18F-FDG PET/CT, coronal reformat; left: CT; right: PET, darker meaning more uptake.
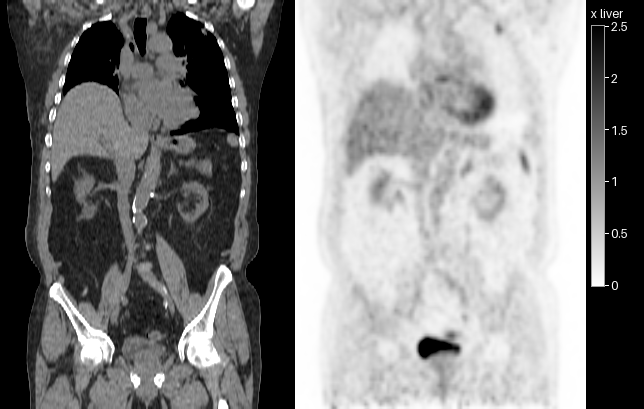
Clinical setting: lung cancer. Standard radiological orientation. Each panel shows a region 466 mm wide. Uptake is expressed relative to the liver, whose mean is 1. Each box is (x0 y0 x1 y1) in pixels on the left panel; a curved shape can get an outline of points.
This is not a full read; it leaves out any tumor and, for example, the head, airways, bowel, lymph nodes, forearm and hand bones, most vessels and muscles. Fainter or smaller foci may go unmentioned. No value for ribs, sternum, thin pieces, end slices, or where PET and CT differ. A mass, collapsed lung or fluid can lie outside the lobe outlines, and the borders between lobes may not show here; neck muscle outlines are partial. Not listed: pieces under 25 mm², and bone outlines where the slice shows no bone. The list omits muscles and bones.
The plane lies in the middle of the trunk.
Outlined structures:
Left adrenal: (168 162 176 177)
Bladder: (122 337 165 358); peak above the display maximum of 2.5 x liver
Left kidney: (178 181 208 221); about 0.8 x liver
Right kidney: (74 175 96 218); about 0.8 x liver
Liver: (51 84 147 180); here 1.0 times the whole liver's mean
Lower lobe of the left lung: (172 100 238 133) and (211 81 230 96); about 0.1 x liver
Middle lobe of the right lung: (97 69 117 90)
Upper lobe of the left lung: (167 12 230 111); about 0.3 x liver
Upper lobe of the right lung: (64 22 122 93); about 0.2 x liver
Pancreas: (192 159 211 177); about 0.4 x liver
Spleen: (227 134 236 146)
Stomach with its contents: (159 134 195 155); about 0.8 x liver
Heart muscle: outline 177,87 183,87 184,91 188,91 191,94 197,111 195,118 191,118 186,124 180,124 179,127 173,127 172,130 168,130 167,127 163,127 161,124 162,119 163,122 173,122 174,119 179,119 180,116 183,116 185,111 183,100 175,93; about 1.6 x liver
Left atrium: (135 78 173 115); about 0.9 x liver
Right atrium: (123 94 149 124); about 0.8 x liver
Left ventricle: (161 94 184 121); about 1.3 x liver
Aorta: (132 159 160 230) and (148 34 171 52); about 0.8 x liver
Left iliac artery: (163 287 166 292)
Left iliac vein: outline 138,269 147,269 160,281 162,289 165,293 168,293 173,303 173,314 169,311 169,306 163,293 155,289 154,286 150,286 141,277
Right iliac vein: (119 262 131 296) and (110 303 118 324)
IVC: (117 156 135 261) and (134 125 147 136); about 0.7 x liver
Portal or splenic vein: (102 137 110 149) and (185 159 194 168)
Pulmonary artery: (157 56 176 71) and (132 62 151 77); about 0.8 x liver